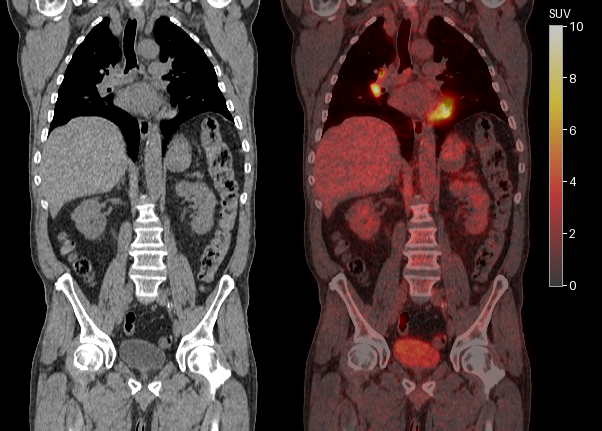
18F-FDG PET/CT, coronal view; CT on the left, PET fused with CT on the right.
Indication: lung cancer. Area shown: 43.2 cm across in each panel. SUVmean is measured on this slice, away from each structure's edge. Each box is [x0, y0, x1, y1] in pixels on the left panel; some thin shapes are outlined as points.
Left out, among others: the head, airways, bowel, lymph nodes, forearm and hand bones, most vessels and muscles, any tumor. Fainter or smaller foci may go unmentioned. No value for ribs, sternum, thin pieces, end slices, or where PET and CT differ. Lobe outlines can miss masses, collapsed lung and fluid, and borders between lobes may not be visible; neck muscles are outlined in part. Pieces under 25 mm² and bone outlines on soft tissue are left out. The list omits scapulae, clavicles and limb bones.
The plane lies in the middle of the trunk.
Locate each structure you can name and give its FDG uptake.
Right adrenal gland: [116, 174, 123, 188]. Left kidney [176, 180, 215, 233]: SUVmean about 2.2. The right kidney is at [71, 199, 105, 239], SUVmean about 2.1. Liver, [39, 116, 128, 216], SUVmean about 2.4. The left lower lobe is at [182, 82, 232, 121] and [162, 129, 169, 140], SUVmean about 0.6. Right lower lobe outline 61,84 79,84 83,86 89,90 88,95 98,101 100,105 109,103 118,111 126,112 126,115 122,117 129,118 130,123 120,123 117,121 116,115 112,117 107,113 102,113 101,115 99,113 74,113 68,116 67,121 55,123 49,130 54,119 53,114 and [126, 133, 139, 155]: SUVmean about 0.6. Right middle lobe at [80, 82, 92, 91]. The left upper lobe is at [154, 19, 215, 91], SUVmean about 0.6. Right upper lobe [62, 19, 119, 83]: SUVmean about 0.5. Pancreas: [196, 174, 201, 177]. The stomach is at [166, 135, 190, 171], SUVmean about 2.3. Left atrium, [118, 82, 158, 113], SUVmean about 1.9. Aorta [143, 126, 161, 198] and [139, 41, 158, 57]: SUVmean about 2.0. The left iliac or femoral artery is at [168, 302, 171, 306]. The left iliac or femoral vein is at [157, 287, 166, 304] and [172, 319, 179, 334], SUVmean about 1.4. Right iliac or femoral vein [115, 281, 132, 323]: SUVmean about 1.5. Portal and splenic vein: [192, 171, 199, 173]. The pulmonary artery is at [103, 75, 130, 87] and [149, 62, 165, 74], SUVmean about 1.7. Left gluteus medius [226, 290, 243, 355]: SUVmean about 0.9. The right gluteus medius is at [42, 300, 64, 351], SUVmean about 0.9. The left gluteus minimus is at [216, 305, 229, 357], SUVmean about 0.8. The right gluteus minimus is at [63, 296, 76, 344], SUVmean about 0.8. The left iliopsoas is at outline 167,227 177,254 189,266 194,292 193,306 197,307 203,304 217,285 217,293 213,303 189,333 181,333 180,331 176,309 171,297 171,289 169,288 169,244 165,239 and [204, 386, 211, 398], SUVmean about 0.9. Right iliopsoas outline 124,225 128,229 128,241 126,242 125,263 123,264 125,268 123,288 111,327 107,333 103,333 80,303 75,289 78,287 84,297 92,304 98,303 108,266 117,254 117,240 119,232 and [75, 379, 85, 396]: SUVmean about 0.9. The left hip bone is at outline 224,274 231,277 232,288 217,309 211,330 213,342 209,348 196,348 185,353 184,370 181,370 176,361 176,352 181,339 197,327 214,303 220,279 and [148, 380, 160, 394], SUVmean about 1.0. The right hip bone is at outline 63,274 69,275 76,299 81,304 85,314 102,334 109,337 114,347 114,363 109,368 105,364 106,358 102,351 101,355 97,348 82,346 80,342 80,322 77,319 73,305 65,292 56,288 55,283 and [129, 379, 140, 393], SUVmean about 1.0. Vertebrae (parts of six levels), [129, 0, 134, 1] and [133, 4, 139, 5] and [137, 204, 156, 220] and [132, 227, 162, 246] and [129, 251, 166, 269] and [130, 275, 164, 295], SUVmean about 2.0. The right ribs are at [92, 17, 101, 25] and [77, 37, 83, 44] and [65, 56, 71, 63] and [57, 75, 62, 83] and [51, 94, 56, 102] and [48, 111, 52, 121] and [41, 129, 47, 140] and [35, 152, 39, 162] and [35, 176, 39, 185] and [41, 201, 47, 207]. Left ribs at [169, 19, 179, 25] and [190, 34, 198, 42] and [204, 49, 210, 55] and [214, 67, 219, 76] and [218, 82, 224, 91] and [226, 101, 232, 110] and [235, 116, 241, 128] and [242, 139, 248, 151] and [244, 163, 249, 171] and [240, 193, 248, 201].
There is a focus of increased uptake in the right lung field (peak SUV 9.7 in this picture), at [96, 82, 106, 96]. Focal uptake in the chest, right of the midline, next to the pulmonary artery and the right upper lobe, at [104, 69, 110, 78]: peak SUV 6.3 in this picture. A focus of increased uptake lies in the chest, near the midline, at [132, 69, 134, 74]; peak SUV 3.6 in this picture.
There is increased uptake at [122, 341, 143, 353], [141, 347, 150, 353] and [137, 354, 140, 357] (highest among them: peak SUV 4.7 in this picture).